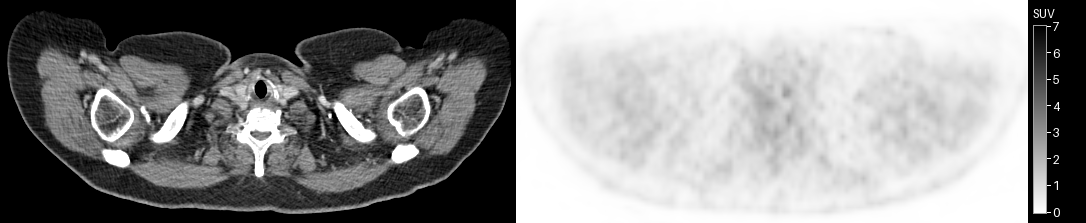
[18F]FDG PET/CT, transverse slice; CT on the left, PET in inverted gray scale on the right.
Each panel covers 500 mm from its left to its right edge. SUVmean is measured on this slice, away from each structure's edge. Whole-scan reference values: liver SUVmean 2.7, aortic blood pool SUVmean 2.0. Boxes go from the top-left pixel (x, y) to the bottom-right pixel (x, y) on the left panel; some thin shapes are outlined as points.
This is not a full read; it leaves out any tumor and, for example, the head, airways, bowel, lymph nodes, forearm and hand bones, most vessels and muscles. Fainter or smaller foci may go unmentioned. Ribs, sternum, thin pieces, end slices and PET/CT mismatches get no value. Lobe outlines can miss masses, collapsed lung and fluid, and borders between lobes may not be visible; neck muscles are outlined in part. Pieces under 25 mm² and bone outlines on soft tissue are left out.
The slice passes through the lower neck.
Right thyroid lobe: (235, 85) to (246, 107). Left deep back muscles (part) (266, 145) to (293, 172): SUVmean about 1.1. Right deep back muscles (part) (224, 144) to (253, 169): SUVmean about 1.0. The left clavicle is at outline (334, 101) (342, 104) (375, 136) (367, 141) (354, 137) (333, 109), SUVmean about 1.0. Right clavicle, (151, 102) to (188, 142), SUVmean about 1.0. Left humerus, (387, 88) to (429, 137), SUVmean about 1.3. Right humerus (91, 89) to (134, 141): SUVmean about 1.3. Left scapula, (392, 144) to (417, 163), SUVmean about 1.2. Right scapula, (103, 150) to (129, 167) and (141, 106) to (155, 136), SUVmean about 1.2. Cervical vertebra, outline (252, 110) (258, 114) (280, 112) (280, 122) (275, 128) (295, 130) (294, 134) (266, 147) (261, 158) (261, 176) (255, 174) (256, 158) (252, 147) (226, 131) (229, 126) (243, 129) (242, 123), SUVmean about 1.7.